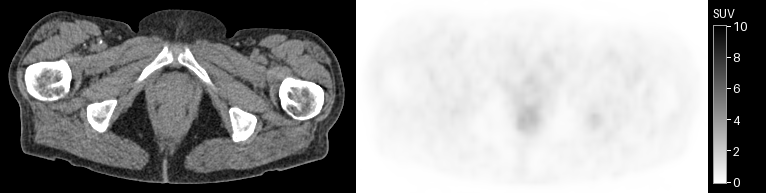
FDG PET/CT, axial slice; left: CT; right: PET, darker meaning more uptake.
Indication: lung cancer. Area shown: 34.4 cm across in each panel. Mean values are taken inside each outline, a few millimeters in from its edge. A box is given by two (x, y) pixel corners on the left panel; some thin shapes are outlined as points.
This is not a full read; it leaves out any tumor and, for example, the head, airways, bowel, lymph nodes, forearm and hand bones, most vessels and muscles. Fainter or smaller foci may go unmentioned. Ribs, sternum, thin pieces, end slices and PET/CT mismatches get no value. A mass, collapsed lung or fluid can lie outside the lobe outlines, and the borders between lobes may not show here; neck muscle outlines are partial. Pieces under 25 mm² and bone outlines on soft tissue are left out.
The slice passes through the pelvis.
| Structure | Location | Uptake |
|---|---|---|
| left gluteus maximus | (189, 126)-(311, 171) | SUVmean 0.4 |
| right gluteus maximus | (33, 106)-(145, 167) | SUVmean 0.5 |
| left iliopsoas | (269, 66)-(288, 79) | - |
| right iliopsoas | (69, 55)-(82, 67) | - |
| left ischium | (229, 108)-(255, 141) | SUVmean 1.1 |
| left pubic bone | outline (184, 48) (189, 49) (197, 64) (208, 75) (212, 85) (207, 85) (194, 71) (178, 61) (178, 55) | SUVmean 1.1 |
| right ischium | (87, 100)-(115, 131) | SUVmean 0.9 |
| right pubic bone | outline (164, 46) (171, 51) (171, 61) (155, 68) (142, 81) (138, 81) (141, 72) (158, 56) | - |
| left femur | (279, 78)-(324, 119) | SUVmean 0.5 |
| right femur | (24, 60)-(71, 100) | SUVmean 0.4 |